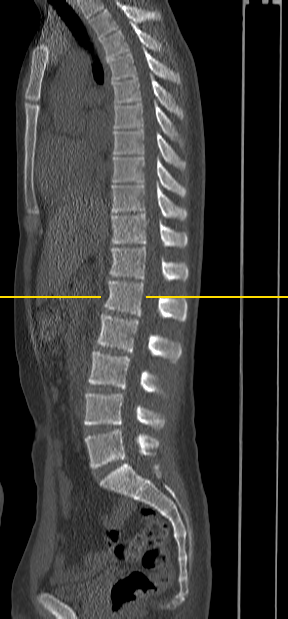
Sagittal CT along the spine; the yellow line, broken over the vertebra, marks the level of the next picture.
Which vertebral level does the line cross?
Level: L1.
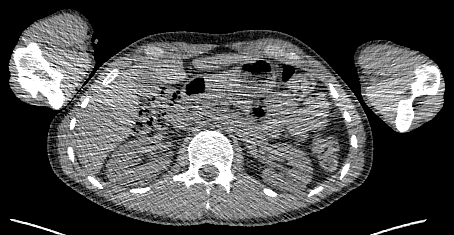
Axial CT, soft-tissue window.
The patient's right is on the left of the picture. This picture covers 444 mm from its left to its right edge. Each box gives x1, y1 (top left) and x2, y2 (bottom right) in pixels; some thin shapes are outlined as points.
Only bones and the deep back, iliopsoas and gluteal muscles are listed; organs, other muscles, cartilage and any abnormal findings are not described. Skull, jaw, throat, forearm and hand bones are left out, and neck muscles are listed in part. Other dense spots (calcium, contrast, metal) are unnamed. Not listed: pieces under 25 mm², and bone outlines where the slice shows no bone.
On this slice:
L1: x1=174 y1=130 x2=232 y2=191
Left rib 7: x1=330 y1=85 x2=336 y2=97
Left rib 8: x1=345 y1=113 x2=349 y2=120
Left rib 9: x1=352 y1=135 x2=356 y2=146
Left rib 10: x1=341 y1=165 x2=348 y2=178
Left rib 11: x1=309 y1=187 x2=321 y2=195
Left rib 12: x1=264 y1=190 x2=275 y2=195
Right rib 7: x1=103 y1=70 x2=116 y2=84
Right rib 8: x1=81 y1=98 x2=87 y2=106
Right rib 10: x1=68 y1=147 x2=72 y2=160
Right rib 11: x1=88 y1=177 x2=101 y2=187
Right rib 12: x1=131 y1=188 x2=149 y2=192
Left humerus: x1=396 y1=67 x2=439 y2=131
Right humerus: x1=14 y1=43 x2=63 y2=108
Left paraspinal muscles: x1=213 y1=184 x2=286 y2=215
Right paraspinal muscles: x1=136 y1=184 x2=203 y2=215
Left psoas muscle: x1=238 y1=152 x2=241 y2=165
Right psoas muscle: x1=177 y1=150 x2=183 y2=165